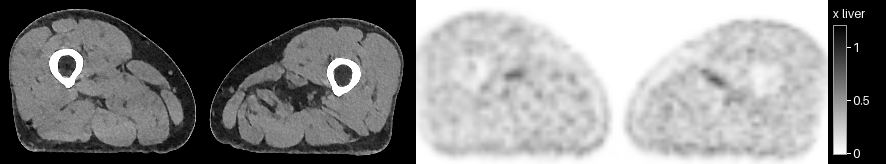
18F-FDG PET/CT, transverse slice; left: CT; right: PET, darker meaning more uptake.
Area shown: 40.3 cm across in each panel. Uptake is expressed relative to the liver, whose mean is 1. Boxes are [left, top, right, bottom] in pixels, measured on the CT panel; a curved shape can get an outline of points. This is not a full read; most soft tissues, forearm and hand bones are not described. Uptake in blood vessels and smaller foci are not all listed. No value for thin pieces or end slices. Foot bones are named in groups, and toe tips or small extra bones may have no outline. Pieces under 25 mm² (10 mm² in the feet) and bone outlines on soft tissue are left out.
Thigh level.
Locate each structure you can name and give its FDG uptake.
The left femur is at [327, 56, 361, 95], mean uptake 0.1 times the liver's. Right femur, [49, 47, 83, 86], mean uptake 0.2 times the liver's.